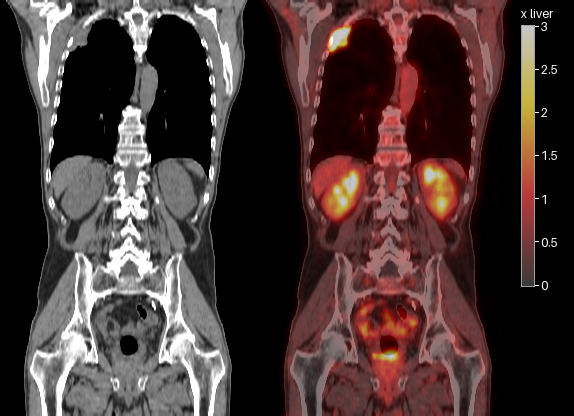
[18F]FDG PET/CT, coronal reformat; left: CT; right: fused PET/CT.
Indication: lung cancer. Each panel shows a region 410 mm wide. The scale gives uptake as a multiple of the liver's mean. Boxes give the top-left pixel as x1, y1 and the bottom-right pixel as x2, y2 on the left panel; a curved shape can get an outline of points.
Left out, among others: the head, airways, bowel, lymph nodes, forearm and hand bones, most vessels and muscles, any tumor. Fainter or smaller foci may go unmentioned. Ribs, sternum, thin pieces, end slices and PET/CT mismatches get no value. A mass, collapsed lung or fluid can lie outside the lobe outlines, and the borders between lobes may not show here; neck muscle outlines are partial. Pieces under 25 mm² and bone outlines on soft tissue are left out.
The plane lies in the back part of the trunk.
| Structure | Location | Uptake |
|---|---|---|
| left kidney | x1=158 y1=163 x2=196 y2=218 | mean uptake 1.9 times the liver's |
| right kidney | x1=62 y1=163 x2=105 y2=218 | mean uptake 1.9 times the liver's |
| liver | x1=53 y1=156 x2=89 y2=196 | here 1.0 times the whole liver's mean |
| left lower lobe | x1=147 y1=59 x2=210 y2=171 | mean uptake 0.2 times the liver's |
| right lower lobe | x1=51 y1=69 x2=133 y2=171 | mean uptake 0.2 times the liver's |
| left upper lobe | x1=147 y1=16 x2=208 y2=77 | mean uptake 0.2 times the liver's |
| right upper lobe | x1=62 y1=19 x2=133 y2=90 | mean uptake 0.2 times the liver's |
| spleen | x1=187 y1=163 x2=203 y2=177 and x1=164 y1=160 x2=175 y2=165 | - |
| aorta | x1=140 y1=66 x2=157 y2=112 | mean uptake 0.9 times the liver's |
| left deep back muscles | x1=139 y1=203 x2=169 y2=255 and x1=140 y1=0 x2=155 y2=8 | mean uptake 0.4 times the liver's |
| right deep back muscles | x1=95 y1=219 x2=119 y2=255 and x1=112 y1=0 x2=130 y2=12 | mean uptake 0.5 times the liver's |
| left gluteus medius | outline 182,263 186,263 190,269 201,297 202,306 207,310 218,328 220,343 217,346 210,346 204,335 199,331 199,328 189,318 180,271 | mean uptake 0.4 times the liver's |
| right gluteus medius | outline 70,260 75,260 76,268 69,288 69,302 64,315 56,325 53,334 44,341 42,349 37,349 34,352 32,338 35,328 53,296 59,278 68,268 | mean uptake 0.3 times the liver's |
| left gluteus minimus | outline 183,307 186,315 192,324 195,325 196,331 201,335 205,346 198,343 194,335 191,334 190,328 184,321 182,315 | - |
| right gluteus minimus | outline 71,303 72,318 64,328 64,331 61,332 56,343 50,346 49,349 43,349 45,344 49,344 56,332 59,331 | - |
| left ilium and acetabulum | x1=158 y1=253 x2=194 y2=362 | mean uptake 0.3 times the liver's |
| left inferior pubic (ischiopubic) ramus | x1=138 y1=375 x2=146 y2=390 | - |
| right ilium and acetabulum | x1=62 y1=253 x2=97 y2=362 | mean uptake 0.3 times the liver's |
| right inferior pubic (ischiopubic) ramus | x1=111 y1=378 x2=119 y2=390 | - |
| sacrum | x1=91 y1=266 x2=166 y2=302 | mean uptake 0.5 times the liver's |
| left femur | x1=169 y1=335 x2=224 y2=415 | mean uptake 0.2 times the liver's |
| right femur | x1=30 y1=335 x2=86 y2=415 | mean uptake 0.1 times the liver's |
| right humerus | x1=30 y1=0 x2=47 y2=8 | - |
| left scapula | outline 197,6 197,8 198,9 210,9 211,8 211,6 213,6 213,8 215,9 215,21 216,22 216,30 217,31 217,33 219,34 219,37 220,38 221,43 222,44 226,44 227,49 229,53 229,62 230,63 231,68 232,69 232,90 231,91 231,93 227,93 227,84 226,83 226,81 224,80 224,69 223,68 223,59 222,58 222,53 220,49 220,44 219,43 219,38 218,37 218,34 216,33 216,28 214,27 214,25 212,24 212,22 210,21 210,19 209,18 205,18 205,16 204,15 198,15 198,13 196,12 196,9 197,8 | mean uptake 0.4 times the liver's |
| right scapula | outline 52,0 59,9 65,9 67,3 70,3 71,8 69,15 61,18 50,34 45,78 48,102 47,105 43,105 38,80 40,38 44,38 44,43 46,44 48,31 46,19 41,18 40,9 43,9 | mean uptake 0.3 times the liver's |
| vertebrae (parts of 14 levels) | x1=133 y1=0 x2=139 y2=8 and x1=125 y1=6 x2=146 y2=15 and outline 155,9 157,9 155,15 146,22 148,30 138,30 137,33 130,33 130,25 125,16 131,16 134,25 142,25 143,16 149,16 150,13 155,12 and x1=133 y1=34 x2=147 y2=49 and x1=135 y1=47 x2=144 y2=55 and x1=128 y1=106 x2=137 y2=112 and x1=120 y1=113 x2=142 y2=127 and x1=118 y1=131 x2=145 y2=146 and x1=117 y1=150 x2=146 y2=165 and x1=114 y1=172 x2=124 y2=184 and x1=138 y1=172 x2=149 y2=184 and outline 120,185 124,200 127,200 128,197 138,200 139,188 143,188 146,199 140,199 138,203 141,210 140,218 136,218 132,212 128,212 127,215 121,218 122,203 120,199 111,199 110,202 106,202 105,197 113,197 and x1=136 y1=191 x2=138 y2=196 and x1=156 y1=197 x2=157 y2=202 and x1=113 y1=206 x2=119 y2=218 and x1=142 y1=210 x2=147 y2=218 and x1=120 y1=219 x2=139 y2=240 and x1=112 y1=238 x2=146 y2=259 and x1=109 y1=250 x2=111 y2=255 and outline 126,253 131,253 132,256 135,256 136,260 145,260 146,265 144,265 143,268 140,268 138,263 134,262 133,259 126,259 125,262 123,262 122,265 118,265 117,268 116,265 113,265 112,260 122,260 and x1=147 y1=253 x2=149 y2=259 | mean uptake 0.9 times the liver's |
| right ribs | x1=85 y1=13 x2=101 y2=24 and x1=118 y1=19 x2=124 y2=24 and x1=68 y1=38 x2=72 y2=46 and x1=62 y1=53 x2=67 y2=58 and x1=58 y1=66 x2=63 y2=74 and x1=56 y1=81 x2=61 y2=90 and x1=54 y1=97 x2=58 y2=108 and x1=51 y1=116 x2=55 y2=127 and x1=49 y1=138 x2=53 y2=149 and x1=46 y1=169 x2=50 y2=180 and x1=49 y1=197 x2=53 y2=209 and x1=62 y1=216 x2=64 y2=221 | - |
| left ribs | outline 157,13 180,13 181,16 189,16 194,24 190,24 189,21 185,21 184,18 180,18 179,15 160,15 159,18 157,18 and x1=202 y1=38 x2=207 y2=49 and x1=207 y1=59 x2=212 y2=68 and x1=209 y1=75 x2=214 y2=87 and x1=211 y1=94 x2=215 y2=105 and x1=211 y1=116 x2=215 y2=127 and x1=211 y1=138 x2=214 y2=149 and x1=148 y1=153 x2=150 y2=162 and x1=209 y1=166 x2=212 y2=177 and x1=204 y1=194 x2=208 y2=202 and x1=192 y1=216 x2=196 y2=221 | - |
Increased uptake in or close to the left kidney lies at x1=164 y1=166 x2=184 y2=184, x1=177 y1=197 x2=186 y2=212 and x1=178 y1=185 x2=180 y2=190; brightest of these: peak above 3 times the liver's mean, the top of the scale. Increased uptake in or close to the right kidney lies at x1=74 y1=172 x2=97 y2=212; peak above 3 times the liver's mean, the top of the scale.
A focus of increased uptake lies in the chest, right of the midline, next to the right upper lobe, at x1=68 y1=25 x2=91 y2=52; peak above 3 times the liver's mean, the top of the scale.
Further areas of uptake in the abdomen or pelvis: x1=121 y1=350 x2=135 y2=359; peak above 3 times the liver's mean, the top of the scale.